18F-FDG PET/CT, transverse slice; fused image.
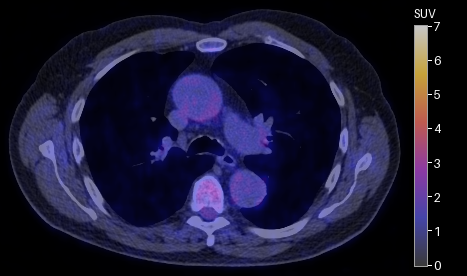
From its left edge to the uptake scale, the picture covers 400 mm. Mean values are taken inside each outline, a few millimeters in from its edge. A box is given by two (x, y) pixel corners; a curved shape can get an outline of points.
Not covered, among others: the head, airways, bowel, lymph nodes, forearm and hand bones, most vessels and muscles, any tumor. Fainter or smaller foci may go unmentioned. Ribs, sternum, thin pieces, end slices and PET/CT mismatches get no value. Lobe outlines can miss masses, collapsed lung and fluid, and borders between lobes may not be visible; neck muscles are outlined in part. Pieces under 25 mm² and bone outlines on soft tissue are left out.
Chest.
| Structure | Location | Uptake |
|---|---|---|
| lower lobe of the left lung | (241, 155)-(322, 228) | mean SUV 0.5 |
| lower lobe of the right lung | outline (200, 157) (210, 158) (210, 165) (191, 180) (185, 199) (176, 210) (150, 224) (134, 224) (127, 219) (153, 211) (192, 173) (195, 161) | - |
| upper lobe of the left lung | (214, 44)-(339, 179) | mean SUV 0.4 |
| upper lobe of the right lung | (80, 52)-(199, 219) | mean SUV 0.4 |
| aorta | (174, 75)-(222, 119) and (229, 168)-(265, 207) | mean SUV 1.6 |
| pulmonary artery | (226, 118)-(262, 153) | mean SUV 1.5 |
| left paraspinal muscles | (217, 228)-(253, 247) | mean SUV 0.9 |
| right paraspinal muscles | (166, 226)-(203, 245) | mean SUV 1.0 |
| left scapula | outline (367, 153) (371, 157) (370, 163) (357, 174) (348, 197) (329, 213) (319, 217) (321, 211) (341, 201) (347, 195) (354, 181) (356, 164) | - |
| right scapula | outline (46, 141) (50, 141) (53, 145) (59, 178) (82, 205) (95, 213) (95, 218) (73, 200) (59, 182) (53, 162) (39, 148) | - |
| sternum | (197, 38)-(225, 51) | - |
| vertebrae (parts of two levels) | (193, 177)-(222, 211) and (188, 217)-(228, 234) and (208, 235)-(213, 245) | mean SUV 2.1 |
| right ribs | (94, 52)-(132, 81) and (72, 100)-(83, 121) and (74, 139)-(82, 162) and (85, 177)-(107, 213) | - |
| left ribs | (268, 39)-(302, 57) and (331, 83)-(343, 105) and (339, 130)-(347, 153) and (326, 166)-(339, 192) and outline (304, 218) (306, 220) (301, 227) (287, 235) (264, 236) (255, 233) (248, 227) (278, 230) (292, 226) | - |